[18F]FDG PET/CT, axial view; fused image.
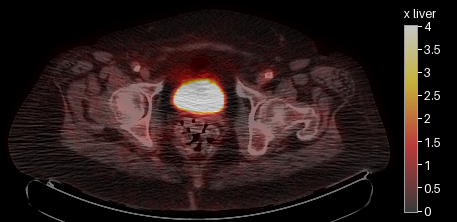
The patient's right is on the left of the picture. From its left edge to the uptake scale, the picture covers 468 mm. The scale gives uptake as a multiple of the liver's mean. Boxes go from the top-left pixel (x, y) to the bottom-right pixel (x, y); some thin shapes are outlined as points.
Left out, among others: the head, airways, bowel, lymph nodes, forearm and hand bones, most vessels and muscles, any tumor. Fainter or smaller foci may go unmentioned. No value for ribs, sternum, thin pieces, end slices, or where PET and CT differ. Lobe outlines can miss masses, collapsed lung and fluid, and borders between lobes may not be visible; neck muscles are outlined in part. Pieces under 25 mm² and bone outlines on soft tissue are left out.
The slice passes through the pelvis.
[{"structure": "urinary bladder", "location": "(170, 83) to (225, 112)", "uptake": "peak over 4 x liver, where the scale ends"}, {"structure": "left femoral artery", "location": "(265, 71) to (272, 79)"}, {"structure": "right external iliac or femoral artery", "location": "(131, 62) to (138, 70)"}, {"structure": "left femoral vein", "location": "(256, 74) to (265, 84)"}, {"structure": "right femoral vein", "location": "(140, 68) to (149, 78)"}, {"structure": "left gluteus maximus", "location": "outline (328, 133) (336, 136) (338, 146) (326, 159) (265, 181) (223, 188) (215, 186) (216, 175) (226, 168) (293, 152) (313, 144)", "uptake": "mean uptake 0.2 times the liver's"}, {"structure": "right gluteus maximus", "location": "outline (72, 127) (103, 143) (155, 160) (171, 168) (176, 173) (176, 178) (166, 181) (135, 175) (86, 156) (65, 142) (65, 133)", "uptake": "mean uptake 0.3 times the liver's"}, {"structure": "right gluteus medius", "location": "(67, 88) to (94, 129)", "uptake": "mean uptake 0.3 times the liver's"}, {"structure": "right gluteus minimus", "location": "(90, 100) to (101, 118)"}, {"structure": "left iliopsoas", "location": "(277, 80) to (298, 101)", "uptake": "mean uptake 0.3 times the liver's"}, {"structure": "right iliopsoas", "location": "(108, 67) to (128, 82)"}, {"structure": "left acetabulum, superior pubic ramus and ischium", "location": "(236, 81) to (275, 155)", "uptake": "mean uptake 0.5 times the liver's"}, {"structure": "right hip bone around the acetabulum", "location": "(121, 82) to (162, 146)", "uptake": "mean uptake 0.6 times the liver's"}, {"structure": "left femur", "location": "(258, 98) to (317, 139)", "uptake": "mean uptake 0.4 times the liver's"}, {"structure": "right femur", "location": "(107, 86) to (143, 123)", "uptake": "mean uptake 0.4 times the liver's"}]